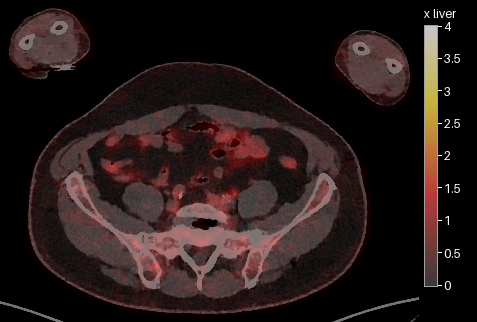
18F-FDG PET/CT, axial slice; fused image.
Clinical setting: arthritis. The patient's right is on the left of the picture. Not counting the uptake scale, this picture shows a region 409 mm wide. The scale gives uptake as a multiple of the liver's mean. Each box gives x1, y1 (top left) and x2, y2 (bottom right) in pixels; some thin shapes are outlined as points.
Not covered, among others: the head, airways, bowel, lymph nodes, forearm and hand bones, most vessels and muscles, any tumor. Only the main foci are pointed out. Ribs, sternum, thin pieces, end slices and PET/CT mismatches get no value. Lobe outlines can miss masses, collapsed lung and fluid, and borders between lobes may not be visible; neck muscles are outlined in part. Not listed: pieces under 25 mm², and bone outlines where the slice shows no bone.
Pelvis.
[{"structure": "left iliac artery", "location": "x1=223 y1=193 x2=235 y2=205"}, {"structure": "right iliac artery", "location": "x1=171 y1=184 x2=184 y2=197"}, {"structure": "left iliac vein", "location": "x1=208 y1=193 x2=230 y2=212"}, {"structure": "right iliac vein", "location": "x1=165 y1=199 x2=178 y2=212"}, {"structure": "left deep back muscles", "location": "x1=205 y1=266 x2=239 y2=295", "uptake": "mean uptake 0.3 times the liver's"}, {"structure": "right deep back muscles", "location": "x1=162 y1=264 x2=193 y2=294", "uptake": "mean uptake 0.2 times the liver's"}, {"structure": "left gluteus maximus", "location": "x1=266 y1=273 x2=281 y2=280"}, {"structure": "right gluteus maximus", "location": "x1=99 y1=267 x2=136 y2=288", "uptake": "mean uptake 0.2 times the liver's"}, {"structure": "left gluteus medius", "location": "outline 331,199 336,203 336,211 326,235 287,265 268,268 266,261 277,244 296,227 313,218", "uptake": "mean uptake 0.2 times the liver's"}, {"structure": "right gluteus medius", "location": "x1=57 y1=198 x2=133 y2=268", "uptake": "mean uptake 0.2 times the liver's"}, {"structure": "left psoas", "location": "x1=237 y1=181 x2=275 y2=215", "uptake": "mean uptake 0.1 times the liver's"}, {"structure": "left iliacus", "location": "outline 311,178 312,194 298,214 273,229 259,226 260,219 273,215 283,204 293,201", "uptake": "mean uptake 0.2 times the liver's"}, {"structure": "right iliopsoas", "location": "x1=88 y1=184 x2=161 y2=231", "uptake": "mean uptake 0.1 times the liver's"}, {"structure": "left ilium", "location": "outline 321,172 328,174 334,182 331,199 271,246 256,285 249,288 243,268 247,255 257,243 258,231 271,235 288,225 306,207", "uptake": "mean uptake 0.6 times the liver's"}, {"structure": "right ilium", "location": "outline 74,171 81,174 91,202 109,223 125,234 142,234 143,247 153,255 160,269 156,288 149,288 141,282 137,263 125,244 72,199 66,190 65,178", "uptake": "mean uptake 0.5 times the liver's"}, {"structure": "sacrum", "location": "x1=143 y1=223 x2=257 y2=285", "uptake": "mean uptake 0.6 times the liver's"}, {"structure": "vertebra", "location": "x1=178 y1=203 x2=225 y2=219"}]